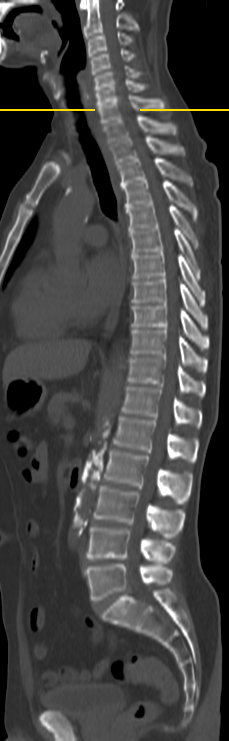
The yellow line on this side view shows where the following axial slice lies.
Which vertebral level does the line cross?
The slice is at C7.
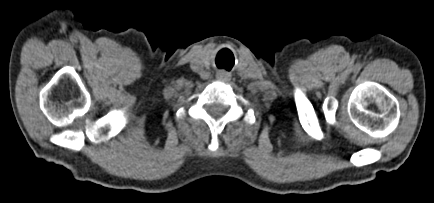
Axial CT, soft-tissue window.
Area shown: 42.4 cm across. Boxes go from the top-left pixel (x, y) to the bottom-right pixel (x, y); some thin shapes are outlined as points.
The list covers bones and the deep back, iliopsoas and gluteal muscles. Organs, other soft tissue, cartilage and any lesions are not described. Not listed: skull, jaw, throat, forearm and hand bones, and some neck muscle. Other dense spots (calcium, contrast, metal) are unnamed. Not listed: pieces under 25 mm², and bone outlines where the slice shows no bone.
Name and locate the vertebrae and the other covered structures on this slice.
Anatomy:
C7 vertebra: outline (212, 83) (230, 86) (234, 94) (248, 102) (243, 104) (239, 97) (235, 98) (242, 113) (229, 119) (216, 135) (216, 148) (209, 148) (212, 135) (208, 123) (202, 117) (189, 114) (189, 108) (197, 104) (199, 94) and (183, 95) to (196, 102)
Part of T1: (245, 111) to (255, 122) and (177, 108) to (184, 116)
Left clavicle: (295, 87) to (323, 139)
Right clavicle: (86, 109) to (127, 140)
Left humerus: (348, 81) to (399, 137)
Right humerus: (40, 66) to (90, 127)
Left scapula: (351, 148) to (380, 166) and (324, 99) to (336, 125)
Right scapula: (52, 127) to (83, 150)
Left deep back muscles (part): (223, 123) to (251, 151)
Right deep back muscles (part): (180, 120) to (207, 147)